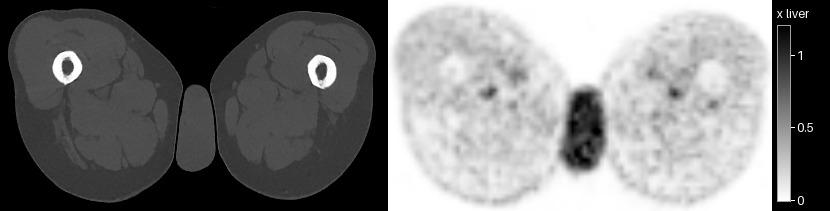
[18F]FDG PET/CT, transverse slice (bone window); left: CT; right: PET, darker meaning more uptake.
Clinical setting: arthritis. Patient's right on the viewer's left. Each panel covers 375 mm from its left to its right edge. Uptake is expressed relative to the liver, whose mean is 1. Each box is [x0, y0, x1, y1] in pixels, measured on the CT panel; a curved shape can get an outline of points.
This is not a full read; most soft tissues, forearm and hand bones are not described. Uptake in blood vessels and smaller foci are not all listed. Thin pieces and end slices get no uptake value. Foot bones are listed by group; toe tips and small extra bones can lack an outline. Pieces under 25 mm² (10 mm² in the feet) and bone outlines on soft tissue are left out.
Thighs.
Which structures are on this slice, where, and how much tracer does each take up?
| Structure | Location | Uptake |
|---|---|---|
| left femur | [308, 52, 337, 88] | mean uptake 0.1 times the liver's |
| right femur | [51, 49, 82, 85] | mean uptake 0.1 times the liver's |